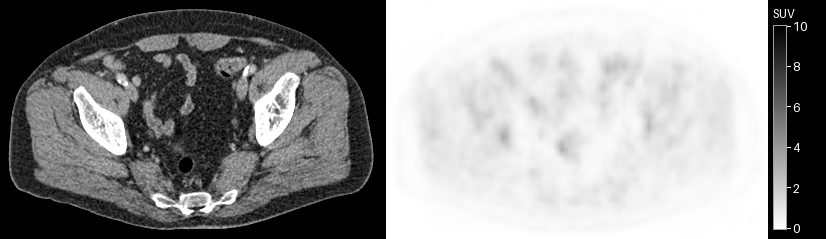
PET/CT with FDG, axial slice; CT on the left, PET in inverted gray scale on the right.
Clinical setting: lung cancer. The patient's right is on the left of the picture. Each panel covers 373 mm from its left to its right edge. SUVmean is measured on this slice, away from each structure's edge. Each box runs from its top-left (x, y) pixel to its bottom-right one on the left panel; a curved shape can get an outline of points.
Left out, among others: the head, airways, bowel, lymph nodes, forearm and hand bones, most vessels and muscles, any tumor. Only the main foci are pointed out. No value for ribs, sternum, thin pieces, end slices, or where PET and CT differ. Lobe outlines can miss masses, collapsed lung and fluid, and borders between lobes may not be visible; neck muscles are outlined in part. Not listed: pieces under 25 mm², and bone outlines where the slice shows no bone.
The slice passes through the pelvis.
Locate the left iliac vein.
At (236, 74) to (248, 98).
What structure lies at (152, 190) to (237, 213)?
Sacrum, SUVmean about 0.9.
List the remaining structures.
Right gluteus maximus: outline (43, 159) (134, 188) (148, 197) (154, 205) (154, 213) (140, 215) (106, 199) (46, 183) (36, 172); SUVmean about 0.6
Left iliac artery: (244, 63) to (255, 75)
Left gluteus medius: (269, 80) to (345, 163); SUVmean about 0.9
Left gluteus maximus: outline (341, 153) (345, 157) (346, 170) (339, 178) (286, 190) (252, 209) (236, 209) (236, 200) (270, 171); SUVmean about 0.5
Right gluteus minimus: outline (56, 90) (65, 91) (78, 126) (105, 152) (96, 152) (79, 144) (59, 126) (53, 107); SUVmean about 0.8
Right gluteus medius: (27, 94) to (86, 164); SUVmean about 1.1
Left iliopsoas: (250, 53) to (309, 96); SUVmean about 0.9
Right ilium: (73, 87) to (126, 153); SUVmean about 1.6
Right iliac artery: (116, 73) to (126, 84)
Left gluteus minimus: (283, 76) to (317, 138); SUVmean about 0.8
Left ilium: (255, 73) to (299, 144); SUVmean about 1.4
Right iliac vein: (126, 83) to (137, 101)
Right iliopsoas: (67, 73) to (125, 113); SUVmean about 1.1